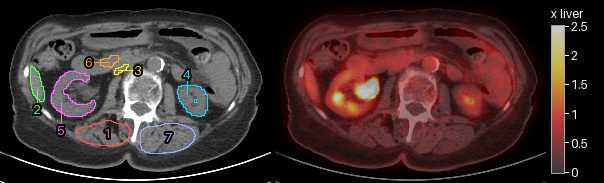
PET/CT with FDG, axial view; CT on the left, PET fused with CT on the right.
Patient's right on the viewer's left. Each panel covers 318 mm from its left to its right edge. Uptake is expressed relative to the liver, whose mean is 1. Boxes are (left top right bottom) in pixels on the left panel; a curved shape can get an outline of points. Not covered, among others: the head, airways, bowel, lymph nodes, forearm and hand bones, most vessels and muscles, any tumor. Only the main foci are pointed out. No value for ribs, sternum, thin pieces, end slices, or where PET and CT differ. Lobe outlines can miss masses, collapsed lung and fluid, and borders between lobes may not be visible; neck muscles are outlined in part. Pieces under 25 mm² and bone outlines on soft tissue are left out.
Abdominal level.
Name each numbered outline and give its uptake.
1: right deep back muscles, mean uptake 0.3 times the liver's
2: liver
3: inferior vena cava
4: left kidney, mean uptake 0.8 times the liver's
5: right kidney, mean uptake 1.3 times the liver's
6: pancreas
7: left deep back muscles, mean uptake 0.3 times the liver's
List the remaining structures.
Stomach: (87 27 152 48); mean uptake 0.6 times the liver's
Aorta: (147 55 163 71); mean uptake 0.8 times the liver's
Left psoas: (163 86 174 113)
Right psoas: (105 81 116 107)
Vertebra: (112 72 161 140); mean uptake 0.5 times the liver's
Right rib: (41 108 50 118)
Increased uptake in or close to the right kidney lies at (59 93 66 101) and (81 78 103 98); highest among them: peak over 2.5 x liver, where the scale ends.